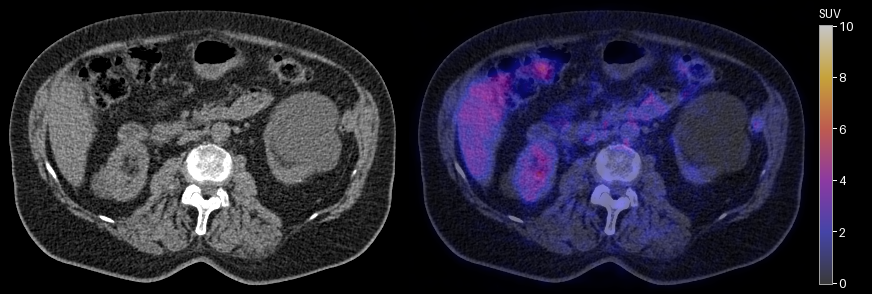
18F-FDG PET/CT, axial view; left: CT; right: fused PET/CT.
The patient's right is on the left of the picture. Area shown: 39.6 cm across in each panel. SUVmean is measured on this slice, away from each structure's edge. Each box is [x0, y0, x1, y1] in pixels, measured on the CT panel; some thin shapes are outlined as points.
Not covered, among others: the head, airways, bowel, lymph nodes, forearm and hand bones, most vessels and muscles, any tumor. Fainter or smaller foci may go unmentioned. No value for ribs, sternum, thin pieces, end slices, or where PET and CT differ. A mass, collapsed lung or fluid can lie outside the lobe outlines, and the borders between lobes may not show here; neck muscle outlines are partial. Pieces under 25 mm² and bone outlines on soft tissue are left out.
The slice passes through the abdomen.
| Structure | Location | Uptake |
|---|---|---|
| left kidney | [268, 142, 313, 182] | - |
| right kidney | [94, 143, 149, 201] | SUVmean 2.7 |
| liver | [48, 80, 95, 185] | SUVmean 2.9 |
| pancreas | [173, 123, 181, 127] | - |
| stomach | [191, 39, 244, 78] | SUVmean 0.5 |
| aorta | [210, 122, 230, 141] | SUVmean 2.0 |
| inferior vena cava | [179, 131, 196, 142] | - |
| left deep back muscles | [211, 206, 275, 253] | SUVmean 1.0 |
| right deep back muscles | [122, 202, 193, 250] | SUVmean 0.8 |
| left psoas | [234, 156, 255, 195] | SUVmean 1.0 |
| right psoas | [150, 156, 181, 192] | SUVmean 1.1 |
| vertebrae (parts of two levels) | [187, 145, 230, 181] and [182, 185, 198, 202] and [217, 188, 229, 205] and [190, 193, 220, 233] | SUVmean 1.5 |
| right ribs | [47, 163, 55, 178] and [99, 216, 112, 221] | - |